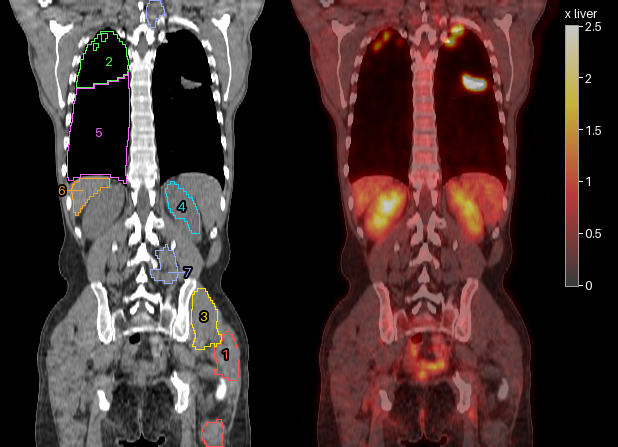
18F-FDG PET/CT, coronal slice; CT on the left, PET fused with CT on the right.
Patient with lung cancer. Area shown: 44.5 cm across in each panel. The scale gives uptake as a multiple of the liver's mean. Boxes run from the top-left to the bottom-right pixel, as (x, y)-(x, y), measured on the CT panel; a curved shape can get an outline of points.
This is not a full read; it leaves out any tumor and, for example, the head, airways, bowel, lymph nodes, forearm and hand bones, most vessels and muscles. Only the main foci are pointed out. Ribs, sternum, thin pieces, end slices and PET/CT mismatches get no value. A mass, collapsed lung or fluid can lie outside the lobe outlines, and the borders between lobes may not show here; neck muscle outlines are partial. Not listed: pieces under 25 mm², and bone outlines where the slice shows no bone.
The plane lies in the back part of the trunk.
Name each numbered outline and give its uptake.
1: left gluteus maximus, mean uptake 0.2 times the liver's
2: right upper lobe, mean uptake 0.2 times the liver's outside the focus
3: left gluteus medius, mean uptake 0.3 times the liver's
4: left kidney, mean uptake 1.5 times the liver's
5: right lower lobe, mean uptake 0.2 times the liver's
6: liver, here 1.1 times the whole liver's mean
7: left deep back muscles, mean uptake 0.4 times the liver's
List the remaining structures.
Right kidney: (83, 188)-(120, 237); mean uptake 1.8 times the liver's
Left lower lobe: (153, 66)-(223, 187); mean uptake 0.3 times the liver's
Left upper lobe: (156, 31)-(210, 83) and (167, 34)-(169, 37); mean uptake 0.2 times the liver's
Spleen: (179, 172)-(220, 227); mean uptake 0.9 times the liver's
Right deep back muscles: (109, 244)-(134, 296) and (120, 3)-(138, 30); mean uptake 0.4 times the liver's
Right gluteus maximus: (48, 325)-(84, 446); mean uptake 0.3 times the liver's
Right gluteus medius: (67, 288)-(96, 346); mean uptake 0.3 times the liver's
Left ilium: (173, 278)-(195, 340); mean uptake 0.6 times the liver's
Left ischium: (171, 372)-(188, 412); mean uptake 0.3 times the liver's
Right ilium: (91, 281)-(112, 343); mean uptake 0.6 times the liver's
Right ischium: (97, 391)-(108, 412)
Sacrum: (112, 300)-(175, 340) and (146, 303)-(153, 312) and (130, 303)-(138, 312); mean uptake 0.6 times the liver's
Left femur: (217, 381)-(226, 399)
Left scapula: outline (225, 13) (227, 13) (227, 15) (229, 16) (229, 24) (227, 25) (227, 27) (226, 28) (226, 37) (227, 38) (227, 46) (228, 47) (228, 55) (229, 56) (229, 65) (230, 66) (230, 77) (229, 78) (229, 87) (227, 91) (227, 99) (224, 99) (224, 94) (226, 93) (226, 91) (228, 87) (228, 81) (230, 77) (230, 66) (228, 65) (228, 50) (227, 49) (226, 44) (225, 43) (225, 38) (223, 37) (223, 34) (222, 33) (222, 31) (220, 30) (220, 28) (219, 27) (217, 27) (217, 25) (216, 24) (214, 24) (214, 22) (213, 21) (213, 19) (220, 19) (221, 18) (221, 16) (224, 16) (225, 15); mean uptake 0.4 times the liver's
Right scapula: outline (50, 19) (55, 19) (59, 25) (71, 25) (66, 33) (63, 34) (63, 37) (59, 38) (57, 47) (58, 65) (56, 77) (60, 96) (63, 100) (62, 108) (59, 102) (56, 80) (56, 38) (50, 27) and (38, 0)-(50, 8); mean uptake 0.4 times the liver's
Vertebrae (parts of 17 levels): (138, 3)-(142, 8) and (140, 13)-(144, 21) and (157, 16)-(163, 27) and (134, 25)-(153, 33) and (127, 34)-(138, 43) and (146, 34)-(153, 43) and (132, 53)-(150, 68) and (130, 69)-(150, 83) and (130, 84)-(150, 99) and (131, 100)-(152, 115) and (131, 116)-(153, 130) and (130, 134)-(155, 149) and (129, 150)-(156, 168) and (129, 169)-(156, 187) and (132, 191)-(136, 202) and (149, 191)-(154, 205) and (125, 213)-(140, 243) and (146, 213)-(163, 240) and (129, 234)-(133, 246) and (152, 234)-(158, 246) and (170, 241)-(175, 249) and (113, 244)-(116, 249) and (132, 244)-(153, 262) and (154, 259)-(156, 268) and (127, 263)-(130, 265) and (136, 266)-(146, 280) and outline (140, 284) (142, 284) (142, 287) (147, 294) (158, 294) (156, 302) (153, 302) (152, 299) (147, 299) (146, 296) (135, 296) (134, 299) (129, 299) (132, 294) (136, 293); mean uptake 0.7 times the liver's
Right ribs: (119, 31)-(124, 37) and (79, 38)-(88, 46) and (129, 50)-(132, 58) and (72, 56)-(79, 65) and (69, 75)-(75, 83) and (68, 94)-(73, 105) and (66, 113)-(70, 124) and (64, 138)-(67, 149) and (62, 163)-(66, 177) and (67, 197)-(70, 208) and (75, 228)-(79, 237)
Left ribs: outline (175, 16) (176, 19) (186, 19) (187, 22) (191, 22) (192, 25) (195, 25) (197, 30) (194, 30) (193, 27) (187, 27) (186, 24) (176, 24) (175, 21) (170, 21) (170, 19) (174, 19) and (158, 31)-(163, 40) and (203, 41)-(210, 49) and (151, 50)-(155, 58) and (208, 56)-(214, 65) and (211, 75)-(217, 83) and (213, 91)-(219, 102) and (217, 113)-(222, 124) and (221, 138)-(225, 149) and (224, 166)-(228, 177) and (221, 197)-(224, 208) and (211, 228)-(216, 237)
On PET there is increased uptake at (186, 203)-(188, 208), in or next to the left kidney (peak uptake 2.0 times the liver's mean). On PET there is increased uptake at (94, 219)-(96, 224) and (99, 197)-(114, 215), in or next to the right kidney (brightest of these: peak over 2.5 x liver, where the scale ends).
There is a focus of increased uptake in the left lung field, in or next to the left lower lobe (peak over 2.5 x liver, where the scale ends), at (180, 75)-(204, 90). There is a focus of increased uptake in the chest, left of the midline, next to the left upper lobe and a left rib (peak uptake 2.4 times the liver's mean), at (162, 25)-(181, 46). A focus of increased uptake lies in the right lung field, in or next to the right upper lobe, at (102, 31)-(106, 40); peak uptake 1.8 times the liver's mean. There is a focus of increased uptake at the edge of the right upper lobe (peak uptake 1.6 times the liver's mean), at (93, 44)-(98, 49).